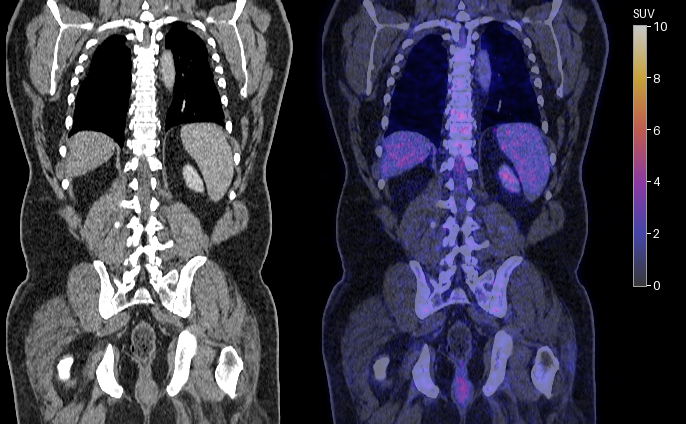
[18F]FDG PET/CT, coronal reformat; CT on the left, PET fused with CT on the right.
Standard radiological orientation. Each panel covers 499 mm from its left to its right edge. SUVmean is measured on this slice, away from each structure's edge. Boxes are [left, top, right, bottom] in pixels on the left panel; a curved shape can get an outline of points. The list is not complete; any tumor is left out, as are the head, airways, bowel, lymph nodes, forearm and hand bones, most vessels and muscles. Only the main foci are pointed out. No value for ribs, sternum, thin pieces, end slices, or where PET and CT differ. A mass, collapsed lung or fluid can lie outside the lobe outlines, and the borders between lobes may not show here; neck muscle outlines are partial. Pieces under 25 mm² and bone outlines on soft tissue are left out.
The plane lies in the back part of the trunk.
| Structure | Location | Uptake |
|---|---|---|
| left kidney | [182, 165, 203, 192] | SUVmean 3.0, above the liver |
| liver | [65, 131, 114, 177] | SUVmean 2.5 |
| left lower lobe | [165, 39, 223, 130] | SUVmean 0.8, well below the liver |
| right lower lobe | [69, 54, 130, 145] | SUVmean 0.8, well below the liver |
| left upper lobe | [165, 23, 207, 53] | SUVmean 0.6, well below the liver |
| right upper lobe | [90, 34, 129, 65] | SUVmean 0.9, well below the liver |
| spleen | [180, 124, 232, 200] | SUVmean 2.3, similar to the liver |
| aorta | [159, 49, 175, 91] | SUVmean 1.7, below the liver |
| left deep back muscles | [149, 0, 168, 16] | SUVmean 1.1 |
| right deep back muscles | [103, 235, 129, 271] and [121, 0, 140, 20] | SUVmean 0.9 |
| right gluteus maximus | [28, 296, 74, 423] | SUVmean 0.6 |
| left gluteus medius | [194, 261, 249, 342] | SUVmean 0.6 |
| right gluteus medius | [68, 263, 99, 320] | SUVmean 0.7 |
| left gluteus minimus | [202, 332, 210, 339] | - |
| left psoas | [165, 191, 170, 200] | - |
| left hip bone | [167, 328, 196, 395] | SUVmean 1.5 |
| left ilium | [173, 255, 205, 316] | SUVmean 2.0 |
| right hip bone | [96, 343, 121, 397] | SUVmean 1.5 |
| right ilium | [93, 261, 112, 318] | SUVmean 1.7 |
| sacrum | [112, 278, 152, 312] and [150, 270, 177, 310] | SUVmean 1.8 |
| left femur | [215, 347, 242, 397] | SUVmean 1.2 |
| right femur | [58, 358, 72, 380] | - |
| left scapula | outline 237,0 245,0 243,4 243,7 240,11 240,14 238,15 235,21 235,29 237,30 238,37 240,39 240,42 242,45 242,52 243,53 243,57 244,58 244,63 245,64 245,72 246,73 246,83 245,84 245,95 241,95 241,88 243,87 244,85 244,83 246,80 246,77 244,74 244,71 242,67 242,64 241,63 241,49 239,46 239,41 236,35 236,32 232,24 231,23 212,23 211,22 207,22 207,19 205,18 205,17 210,17 210,18 212,19 212,22 213,23 214,21 215,21 216,23 224,23 225,21 226,21 226,22 228,23 230,19 232,18 233,16 233,13 235,12 235,9 236,8 236,2 | SUVmean 0.7 |
| right scapula | outline 48,0 53,0 56,4 62,23 90,24 89,29 79,25 78,27 69,25 62,30 56,47 53,93 51,93 51,71 55,43 57,42 60,26 48,7 | SUVmean 0.9 |
| vertebrae (parts of 17 levels) | [141, 2, 148, 8] and [141, 11, 153, 20] and [124, 19, 143, 31] and [149, 19, 162, 29] and [136, 32, 142, 40] and [150, 32, 154, 48] and [136, 49, 154, 61] and [136, 64, 154, 76] and [135, 77, 154, 89] and [134, 92, 154, 106] and [134, 107, 156, 121] and [133, 124, 156, 138] and [131, 139, 154, 155] and [147, 158, 156, 170] and [131, 159, 137, 170] and [151, 178, 154, 188] and [130, 180, 135, 188] and [122, 195, 139, 211] and [151, 197, 157, 209] and [127, 216, 142, 245] and [147, 216, 161, 234] and [115, 221, 118, 226] and [127, 236, 130, 245] and outline 153,236 156,236 156,241 159,244 165,244 168,240 171,240 171,245 164,249 155,249 154,258 149,260 149,255 144,248 149,244 151,245 and [129, 246, 142, 265] and [155, 257, 160, 265] and [124, 259, 126, 264] and [146, 265, 157, 277] and [126, 266, 139, 277] | SUVmean 2.4 |
| right ribs | [98, 21, 123, 31] and [127, 34, 134, 38] and [86, 39, 95, 48] and [133, 43, 137, 53] and [79, 54, 85, 63] and [133, 60, 135, 67] and [75, 66, 81, 74] and [133, 75, 134, 82] and [70, 79, 76, 85] and [68, 94, 73, 104] and [129, 105, 132, 113] and [65, 116, 70, 128] and [129, 120, 132, 128] and [127, 141, 130, 149] and [59, 146, 64, 157] and [124, 161, 130, 170] and [62, 180, 67, 188] | - |
| left ribs | [165, 17, 175, 22] and [193, 21, 204, 31] and [156, 32, 161, 40] and [208, 39, 213, 46] and [155, 45, 157, 53] and [213, 54, 218, 61] and [216, 68, 222, 74] and [218, 79, 224, 87] and [221, 96, 227, 106] and [226, 122, 231, 132] and [235, 154, 239, 164] and [156, 159, 160, 168] and [230, 191, 234, 198] | - |
On PET there is increased uptake at [187, 174, 192, 177], in or next to the left kidney (peak SUV 4.7 in this picture).